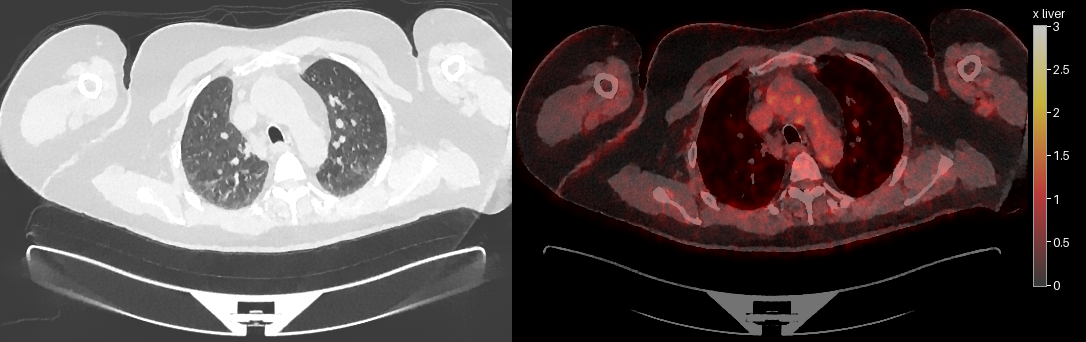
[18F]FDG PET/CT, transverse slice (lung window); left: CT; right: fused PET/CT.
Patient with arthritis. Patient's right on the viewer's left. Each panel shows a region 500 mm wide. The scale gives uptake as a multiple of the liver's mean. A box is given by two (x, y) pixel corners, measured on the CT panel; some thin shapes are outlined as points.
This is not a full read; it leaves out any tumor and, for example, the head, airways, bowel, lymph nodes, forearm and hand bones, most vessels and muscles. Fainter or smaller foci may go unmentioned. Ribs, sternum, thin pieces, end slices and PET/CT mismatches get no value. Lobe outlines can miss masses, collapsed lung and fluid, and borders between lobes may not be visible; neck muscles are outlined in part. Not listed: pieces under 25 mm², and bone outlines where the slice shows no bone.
Thoracic level.
The left lower lobe is at (316, 173)-(370, 196). The right lower lobe is at (222, 191)-(261, 210). The left upper lobe is at (299, 56)-(387, 179), mean uptake 0.2 times the liver's. The right upper lobe is at (179, 74)-(268, 207), mean uptake 0.3 times the liver's. Aorta, (250, 78)-(327, 167), mean uptake 0.9 times the liver's. The left deep back muscles are at (297, 199)-(322, 218), mean uptake 0.6 times the liver's. Right deep back muscles, (264, 200)-(288, 221), mean uptake 0.5 times the liver's. Left humerus (442, 53)-(466, 80): mean uptake 0.4 times the liver's. Right humerus (77, 71)-(102, 98): mean uptake 0.4 times the liver's. The left scapula is at outline (427, 157) (435, 159) (436, 166) (403, 199) (395, 204) (390, 204) (391, 199) (401, 196) (418, 181). Right scapula: outline (143, 187) (173, 217) (182, 219) (182, 224) (172, 221) (163, 210) (154, 204) (141, 201) (136, 193). Sternum at (241, 51)-(297, 73). Vertebrae (parts of two levels), (273, 154)-(304, 181) and (275, 187)-(306, 198) and (276, 194)-(286, 199) and (308, 199)-(321, 209) and (290, 203)-(294, 212) and (264, 203)-(271, 212), mean uptake 0.9 times the liver's. The right ribs are at (186, 75)-(210, 105) and (172, 143)-(180, 167) and (186, 192)-(203, 210) and (247, 204)-(261, 214). The left ribs are at (331, 54)-(359, 71) and (378, 99)-(391, 122) and (374, 157)-(390, 185) and (307, 183)-(341, 207).